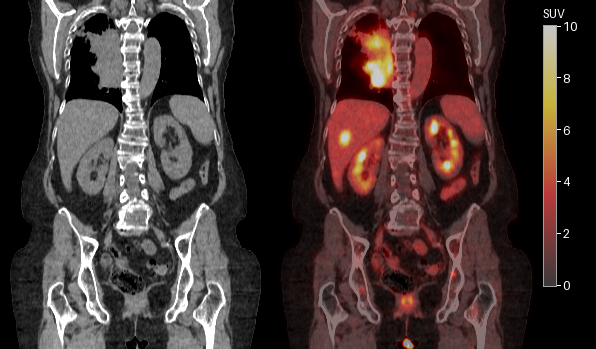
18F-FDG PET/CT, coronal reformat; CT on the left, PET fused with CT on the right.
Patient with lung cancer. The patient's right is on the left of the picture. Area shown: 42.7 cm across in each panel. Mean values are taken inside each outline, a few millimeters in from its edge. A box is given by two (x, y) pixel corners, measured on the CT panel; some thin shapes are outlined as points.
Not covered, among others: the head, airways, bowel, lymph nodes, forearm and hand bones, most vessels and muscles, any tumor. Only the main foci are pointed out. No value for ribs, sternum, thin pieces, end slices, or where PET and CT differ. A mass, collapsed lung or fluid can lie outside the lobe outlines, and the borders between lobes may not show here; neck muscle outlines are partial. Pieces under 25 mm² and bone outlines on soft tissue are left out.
The plane lies in the back part of the trunk.
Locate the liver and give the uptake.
At (57, 100)-(117, 190); SUVmean 3.1.
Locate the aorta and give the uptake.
At (138, 37)-(160, 99); SUVmean 2.4, below the liver.
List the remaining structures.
Right upper lobe: (85, 14)-(106, 31) and (70, 37)-(88, 55) and (109, 19)-(111, 22); SUVmean 1.0, well below the liver
Right femur: (48, 282)-(75, 344); SUVmean 0.5
Right deep back muscles: (110, 0)-(126, 17); SUVmean 1.0
Right lower lobe: (65, 51)-(121, 111); SUVmean 0.9, well below the liver
Right iliacus: (74, 219)-(92, 236)
Right kidney: (76, 137)-(112, 194); SUVmean 5.2, above the liver
Left kidney: (153, 116)-(191, 178); SUVmean 4.8, above the liver
Right gluteus medius: (46, 214)-(72, 283); SUVmean 0.8
Left iliac vein: (151, 224)-(164, 241)
Right scapula: outline (44, 0) (51, 0) (62, 14) (73, 11) (71, 15) (64, 15) (60, 19) (56, 32) (54, 67) (58, 75) (57, 78) (53, 64) (54, 33) (57, 19); SUVmean 0.8
Left gluteus medius: (195, 210)-(224, 280); SUVmean 0.9
Right gluteus minimus: (74, 244)-(79, 262)
Right gluteus maximus: (44, 254)-(51, 269)
Right ribs: outline (93, 7) (103, 7) (104, 11) (91, 11) (90, 13) (87, 13) (86, 15) (84, 15) (83, 17) (79, 18) (78, 20) (76, 20) (75, 22) (76, 19) (79, 17) (82, 12) (88, 11) (89, 9) (92, 9) and (115, 19)-(118, 25) and (69, 25)-(75, 32) and (66, 39)-(70, 45) and (64, 49)-(68, 57) and (65, 61)-(68, 71) and (65, 77)-(68, 87) and (59, 102)-(64, 113) and (52, 128)-(55, 139) and (49, 158)-(53, 166)
Right psoas: (102, 154)-(115, 204); SUVmean 0.9
Left ribs: (160, 4)-(184, 15) and (143, 19)-(148, 25) and (185, 19)-(193, 27) and (191, 32)-(195, 39) and (193, 44)-(198, 50) and (195, 56)-(200, 66) and (198, 75)-(201, 87) and (204, 98)-(208, 111) and (215, 132)-(219, 143) and (218, 163)-(221, 169)
Left gluteus minimus: (193, 263)-(198, 271)
Right ilium, acetabulum and ischium: outline (59, 209) (67, 210) (73, 225) (80, 235) (95, 240) (97, 244) (90, 260) (90, 267) (98, 302) (108, 314) (108, 322) (106, 323) (99, 322) (86, 308) (87, 298) (77, 281) (81, 266) (80, 242) (66, 217) (59, 213); SUVmean 1.2
Left psoas: (147, 147)-(161, 194); SUVmean 0.9
Left lower lobe: (148, 25)-(203, 104); SUVmean 0.7, well below the liver
Left ilium, acetabulum and ischium: outline (202, 203) (206, 205) (207, 209) (199, 217) (190, 239) (189, 267) (192, 274) (192, 285) (186, 293) (186, 308) (179, 311) (174, 320) (165, 322) (165, 312) (171, 308) (176, 299) (177, 282) (182, 266) (182, 261) (176, 250) (175, 240) (192, 229) (196, 212); SUVmean 1.3
Left femur: (193, 282)-(224, 348); SUVmean 0.8
Left upper lobe: (149, 14)-(189, 41); SUVmean 0.7, well below the liver
Vertebrae (parts of 17 levels): (130, 0)-(133, 4) and (129, 5)-(134, 13) and (120, 14)-(142, 20) and (120, 21)-(128, 31) and (124, 21)-(142, 36) and (121, 37)-(140, 50) and (121, 51)-(139, 64) and (124, 63)-(138, 71) and (123, 74)-(137, 85) and (124, 86)-(137, 97) and (123, 100)-(139, 111) and (127, 114)-(143, 124) and (121, 125)-(146, 139) and (118, 140)-(145, 157) and (118, 156)-(142, 171) and (139, 174)-(144, 183) and (120, 175)-(123, 185) and (119, 189)-(147, 208) and (116, 207)-(151, 229); SUVmean 1.3
Left deep back muscles: (135, 0)-(151, 15); SUVmean 1.0
Left iliacus: (177, 217)-(192, 234)
Left scapula: outline (204, 0) (209, 0) (203, 9) (203, 15) (207, 23) (207, 36) (209, 42) (209, 57) (207, 64) (205, 64) (204, 62) (205, 58) (207, 57) (207, 33) (205, 19) (202, 17) (202, 14) (199, 10) (189, 10) (183, 3) (185, 2) (187, 5) (190, 5) (192, 7) (193, 5) (203, 4)
Spleen: (169, 95)-(214, 145); SUVmean 2.5, below the liver
Increased uptake in or close to the left kidney lies at (157, 119)-(167, 134) and (168, 130)-(186, 171); highest among them: peak above SUV 10, the top of the scale. Increased uptake in or close to the right kidney lies at (81, 147)-(99, 188) and (105, 140)-(108, 145); highest among them: peak above SUV 10, the top of the scale.
There is a focus of increased uptake in the region below the hip bones, near the midline (peak above SUV 10, the top of the scale), at (132, 338)-(142, 348). Increased uptake in the chest, right of the midline, next to the right lower lobe covers (92, 30)-(122, 88) (peak above SUV 10, the top of the scale).
There is also increased uptake at (136, 296)-(140, 302) and (130, 298)-(134, 304) (highest among them: peak SUV 6.2 in this picture), outside the named organs. Uptake is also increased at (67, 130)-(79, 146) (peak above SUV 10, the top of the scale).